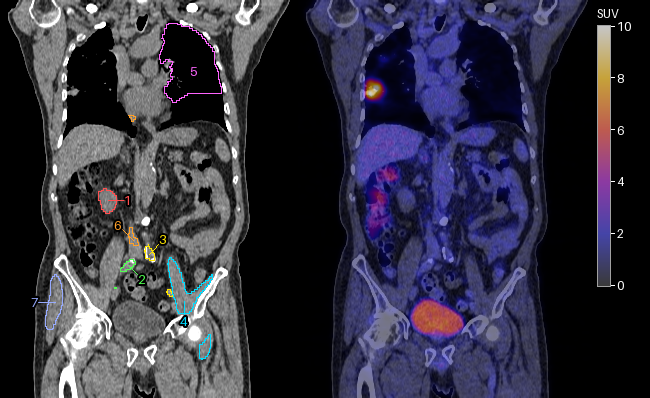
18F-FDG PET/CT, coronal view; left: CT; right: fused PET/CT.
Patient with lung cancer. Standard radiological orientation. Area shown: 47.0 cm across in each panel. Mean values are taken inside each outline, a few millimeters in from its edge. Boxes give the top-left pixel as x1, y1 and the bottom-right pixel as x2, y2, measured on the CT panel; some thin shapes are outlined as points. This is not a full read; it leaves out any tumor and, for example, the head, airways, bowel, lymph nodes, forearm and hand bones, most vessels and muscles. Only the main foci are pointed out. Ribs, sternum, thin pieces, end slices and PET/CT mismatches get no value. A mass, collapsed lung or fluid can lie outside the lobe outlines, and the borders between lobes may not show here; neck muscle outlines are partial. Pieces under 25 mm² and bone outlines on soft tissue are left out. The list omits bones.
The plane lies in the middle of the trunk.
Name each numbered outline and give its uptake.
1: right kidney
2: right iliac artery, SUVmean about 1.8
3: left iliac or femoral artery, SUVmean about 1.8
4: left iliopsoas, SUVmean about 0.9
5: left upper lobe, SUVmean about 0.5
6: inferior vena cava
7: right gluteus medius, SUVmean about 1.0
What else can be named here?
Right adrenal gland: x1=123 y1=148 x2=128 y2=162 and x1=120 y1=152 x2=123 y2=159
Urinary bladder: x1=112 y1=300 x2=164 y2=337; peak SUV 6.9 in this picture
Liver: x1=57 y1=124 x2=123 y2=187; SUVmean about 2.3
Left lower lobe: x1=161 y1=94 x2=226 y2=129; SUVmean about 0.5
Right lower lobe: x1=63 y1=101 x2=135 y2=136; SUVmean about 0.4
Right middle lobe: x1=67 y1=73 x2=116 y2=108; SUVmean about 0.5
Right upper lobe: x1=68 y1=28 x2=116 y2=76; SUVmean about 0.6
Pancreas: x1=171 y1=150 x2=181 y2=160; SUVmean about 1.6
Spleen: x1=215 y1=139 x2=229 y2=162; SUVmean about 1.5
Stomach: x1=159 y1=128 x2=196 y2=145; SUVmean about 1.8
Left thyroid lobe: x1=149 y1=9 x2=156 y2=22
Right thyroid lobe: x1=130 y1=9 x2=135 y2=22
Left atrium: x1=124 y1=86 x2=160 y2=115; SUVmean about 1.8
Aorta: x1=139 y1=150 x2=155 y2=206 and x1=131 y1=36 x2=160 y2=57; SUVmean about 1.8
Left common iliac vein: x1=136 y1=248 x2=142 y2=258
Left external iliac vein: x1=171 y1=300 x2=175 y2=311
Right common iliac vein: x1=126 y1=248 x2=135 y2=258
Right iliac vein: x1=111 y1=289 x2=116 y2=299
Portal and splenic vein: x1=167 y1=154 x2=172 y2=159
Pulmonary artery: x1=126 y1=62 x2=157 y2=83; SUVmean about 1.8
Left gluteus medius: x1=223 y1=295 x2=228 y2=305
Left gluteus minimus: x1=210 y1=282 x2=225 y2=314; SUVmean about 0.8
Right gluteus minimus: x1=62 y1=276 x2=73 y2=322; SUVmean about 0.9
Right iliopsoas: outline 115,237 119,237 122,242 118,273 111,285 104,307 98,309 79,283 75,281 72,272 84,282 91,283 97,287 100,284 101,259 111,240 and x1=75 y1=355 x2=83 y2=365; SUVmean about 0.9
There is a focus of increased uptake in the right lung field, in or next to the right middle lobe (peak over SUV 10, where the scale ends), at x1=66 y1=79 x2=86 y2=100.
There is also increased uptake at x1=75 y1=191 x2=86 y2=202 and x1=85 y1=169 x2=97 y2=179 (highest among them: peak SUV 5.1 in this picture).